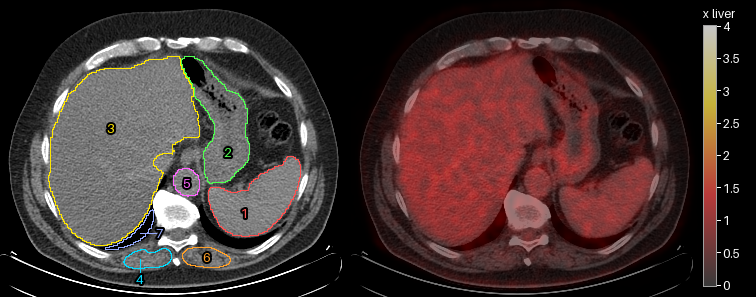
[18F]FDG PET/CT, axial view; left: CT; right: fused PET/CT.
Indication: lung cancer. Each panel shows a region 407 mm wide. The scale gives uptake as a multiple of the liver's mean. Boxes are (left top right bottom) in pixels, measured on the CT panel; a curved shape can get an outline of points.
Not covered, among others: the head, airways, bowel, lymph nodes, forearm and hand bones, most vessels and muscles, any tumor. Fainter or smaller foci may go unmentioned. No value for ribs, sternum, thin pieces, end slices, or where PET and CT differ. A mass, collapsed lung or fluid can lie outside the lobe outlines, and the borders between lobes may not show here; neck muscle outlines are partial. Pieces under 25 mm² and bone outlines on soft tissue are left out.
Lower chest and upper abdomen.
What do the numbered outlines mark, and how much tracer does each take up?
1: spleen, mean uptake 0.9 times the liver's
2: stomach, mean uptake 0.7 times the liver's
3: liver, mean uptake on this slice 1.0 times the whole liver's mean
4: right deep back muscles, mean uptake 0.4 times the liver's
5: aorta, mean uptake 0.9 times the liver's
6: left deep back muscles, mean uptake 0.3 times the liver's
7: right lower lobe
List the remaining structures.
Left lower lobe: outline 200,206 209,223 228,237 256,238 272,233 258,244 248,247 223,244 205,229 201,222
Inferior vena cava: (154 154 172 171)
Sternum: (168 40 183 47)
Vertebrae (parts of two levels): (157 201 194 229) and (158 237 196 250) and (174 259 179 264)
Right ribs: (53 89 67 113) and (42 136 47 163) and (45 192 56 216) and (77 242 109 257)
Left ribs: (275 77 290 97) and (301 123 306 146) and (299 175 307 197) and (247 236 278 254)